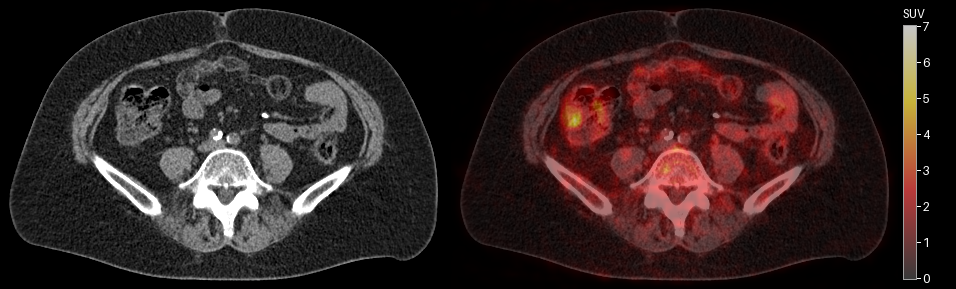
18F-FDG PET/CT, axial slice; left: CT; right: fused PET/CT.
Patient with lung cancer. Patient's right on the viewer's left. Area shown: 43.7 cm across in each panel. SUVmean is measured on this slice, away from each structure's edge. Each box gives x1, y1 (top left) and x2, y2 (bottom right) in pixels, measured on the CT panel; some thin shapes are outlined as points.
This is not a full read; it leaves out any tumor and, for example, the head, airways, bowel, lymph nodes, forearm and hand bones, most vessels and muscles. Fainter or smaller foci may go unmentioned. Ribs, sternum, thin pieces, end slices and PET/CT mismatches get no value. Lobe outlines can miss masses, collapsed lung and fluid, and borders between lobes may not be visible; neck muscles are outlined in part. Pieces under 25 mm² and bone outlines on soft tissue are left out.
Level of the iliac crests.
The left common iliac artery is at x1=227 y1=132 x2=240 y2=145. The right common iliac artery is at x1=209 y1=129 x2=222 y2=140. Left common iliac vein: x1=212 y1=141 x2=226 y2=148. Right common iliac vein: x1=198 y1=140 x2=211 y2=153. Left deep back muscles, x1=236 y1=209 x2=289 y2=250, SUVmean 1.0. The right deep back muscles are at x1=163 y1=203 x2=220 y2=250, SUVmean 1.1. Left psoas x1=260 y1=144 x2=289 y2=180: SUVmean 1.6. The right psoas is at x1=161 y1=147 x2=194 y2=177, SUVmean 1.4. Left ilium outline 349,164 351,170 345,179 312,210 303,214 292,213 296,198 327,175: SUVmean 1.6. Right ilium outline 93,154 151,194 160,204 160,214 150,216 139,210 96,168: SUVmean 1.5. The vertebra is at outline 226,149 245,155 255,176 271,187 260,193 249,192 254,208 240,207 232,218 231,234 224,234 223,221 209,208 196,206 204,194 200,188 192,191 180,186 198,173 210,154, SUVmean 2.3.
There is also increased uptake at x1=118 y1=114 x2=128 y2=125 (peak SUV 5.9 in this picture), outside the named organs.